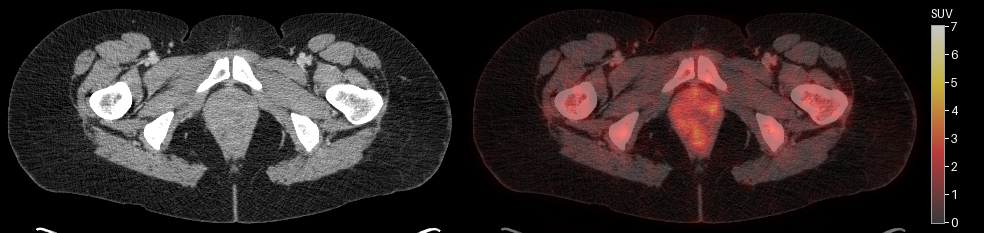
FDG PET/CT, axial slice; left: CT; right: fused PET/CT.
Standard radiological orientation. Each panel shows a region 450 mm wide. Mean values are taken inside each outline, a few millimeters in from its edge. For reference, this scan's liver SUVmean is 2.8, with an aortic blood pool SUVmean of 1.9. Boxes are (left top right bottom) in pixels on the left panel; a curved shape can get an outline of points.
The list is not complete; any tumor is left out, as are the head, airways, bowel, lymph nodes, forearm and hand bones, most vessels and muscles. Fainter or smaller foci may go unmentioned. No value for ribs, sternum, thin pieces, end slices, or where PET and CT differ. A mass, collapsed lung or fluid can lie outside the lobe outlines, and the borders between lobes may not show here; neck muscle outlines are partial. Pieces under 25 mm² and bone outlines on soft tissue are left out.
Pelvic level.
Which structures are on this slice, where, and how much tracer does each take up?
| Structure | Location | Uptake |
|---|---|---|
| left gluteus maximus | (272 129 374 183) | mean SUV 0.5 |
| right gluteus maximus | (89 129 199 183) | mean SUV 0.6 |
| left iliopsoas muscle | (315 64 339 83) | mean SUV 0.9 |
| right iliopsoas muscle | (124 69 139 86) | - |
| left ischium | (291 113 317 151) | mean SUV 2.1 |
| left pubis | (234 55 260 91) | mean SUV 1.8 |
| right ischium | (144 112 173 149) | mean SUV 1.9 |
| right pubis | (197 58 228 91) | mean SUV 2.1 |
| left femur | (326 84 382 124) | mean SUV 1.8 |
| right femur | (89 82 131 120) | mean SUV 1.7 |